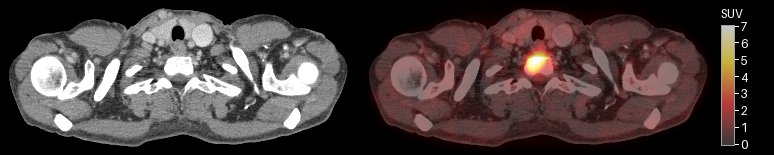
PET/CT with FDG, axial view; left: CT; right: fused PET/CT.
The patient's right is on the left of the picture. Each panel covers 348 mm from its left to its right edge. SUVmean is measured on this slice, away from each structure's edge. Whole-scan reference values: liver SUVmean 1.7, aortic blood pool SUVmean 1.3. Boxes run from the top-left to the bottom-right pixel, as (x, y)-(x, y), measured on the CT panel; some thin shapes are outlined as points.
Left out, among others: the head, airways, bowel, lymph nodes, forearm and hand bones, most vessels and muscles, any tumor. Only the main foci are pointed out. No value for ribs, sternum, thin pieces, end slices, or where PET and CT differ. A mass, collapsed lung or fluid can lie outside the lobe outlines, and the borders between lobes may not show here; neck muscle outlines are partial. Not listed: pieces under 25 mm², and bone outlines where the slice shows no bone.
Lower neck and top of the chest.
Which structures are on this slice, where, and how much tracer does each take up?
[{"structure": "left thyroid lobe", "location": "(168, 20)-(193, 42)"}, {"structure": "right thyroid lobe", "location": "(153, 22)-(167, 42)"}, {"structure": "left deep back muscles", "location": "(186, 91)-(209, 117)", "uptake": "SUVmean 0.6"}, {"structure": "right deep back muscles", "location": "(150, 91)-(175, 115)", "uptake": "SUVmean 0.5"}, {"structure": "left clavicle", "location": "(232, 48)-(258, 92)"}, {"structure": "right clavicle", "location": "(93, 60)-(119, 101)"}, {"structure": "left humerus", "location": "(294, 60)-(319, 87)"}, {"structure": "right humerus", "location": "(30, 56)-(68, 97)", "uptake": "SUVmean 0.6"}, {"structure": "left scapula", "location": "(263, 64)-(311, 96) and (284, 108)-(300, 128)", "uptake": "SUVmean 0.9"}, {"structure": "right scapula", "location": "(56, 63)-(93, 99) and (54, 114)-(71, 130)", "uptake": "SUVmean 0.9"}, {"structure": "vertebrae (parts of two levels)", "location": "(164, 56)-(192, 74) and (186, 78)-(212, 92) and (146, 79)-(171, 94)"}, {"structure": "right ribs", "location": "(127, 66)-(140, 75) and (126, 81)-(147, 92)"}, {"structure": "left ribs", "location": "(223, 64)-(235, 73) and (206, 76)-(239, 95)"}]
Focal uptake at the edge of the spine, at (164, 49)-(189, 71): peak above SUV 7, the top of the scale. At the edge of a vertebra, degenerative change or muscle can take up FDG; infection, inflammation or a tumor can look the same.